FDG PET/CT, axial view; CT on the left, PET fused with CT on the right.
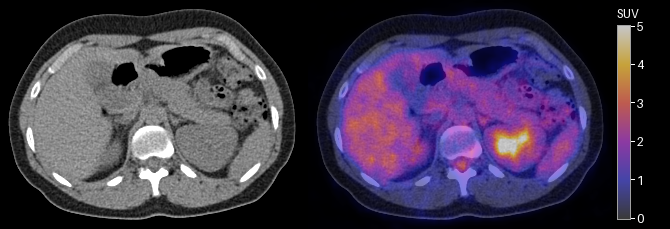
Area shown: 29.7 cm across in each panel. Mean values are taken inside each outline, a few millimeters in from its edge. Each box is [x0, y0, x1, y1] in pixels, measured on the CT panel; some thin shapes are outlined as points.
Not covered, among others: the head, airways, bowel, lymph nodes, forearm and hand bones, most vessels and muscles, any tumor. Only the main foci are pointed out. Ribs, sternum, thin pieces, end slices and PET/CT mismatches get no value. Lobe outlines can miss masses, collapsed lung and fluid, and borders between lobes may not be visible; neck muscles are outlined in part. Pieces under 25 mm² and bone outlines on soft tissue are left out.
Abdomen.
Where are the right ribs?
At [31, 82, 40, 96] and [27, 128, 33, 150] and [53, 172, 70, 185] and [107, 177, 121, 185].
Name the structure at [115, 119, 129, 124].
Right adrenal gland.
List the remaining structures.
Left deep back muscles: [161, 175, 226, 204]; SUVmean 0.6
Left ribs: [256, 66, 264, 78] and [272, 106, 277, 127] and [241, 163, 260, 181] and [180, 165, 195, 176]
Left adrenal gland: [170, 115, 183, 125]
Inferior vena cava: [121, 103, 137, 119]
Gallbladder: [87, 60, 110, 84]; SUVmean 1.6
Aorta: [141, 105, 164, 124]; SUVmean 1.6
Right deep back muscles: [87, 179, 149, 205]; SUVmean 0.6
Liver: [34, 48, 138, 179] and [148, 45, 172, 58]; SUVmean 2.3
Vertebrae (parts of two levels): [133, 126, 163, 141] and [145, 145, 172, 158] and [139, 169, 167, 195]
Stomach: [139, 43, 215, 79]; SUVmean 0.7
Spleen: [230, 122, 269, 176]; SUVmean 2.0
Right kidney: [105, 142, 120, 162]
Pancreas: outline 150,77 166,77 184,83 190,96 204,111 223,112 231,119 231,124 218,127 185,118 147,84; SUVmean 1.9
Left kidney: [176, 125, 237, 171]; SUVmean 3.5
Increased uptake in or close to the left kidney lies at [189, 132, 219, 155]; peak above SUV 5, the top of the scale.